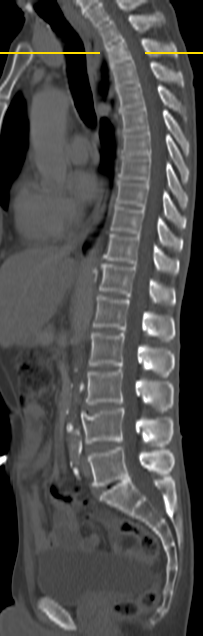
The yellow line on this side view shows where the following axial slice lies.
The line crosses the T3 vertebral body.
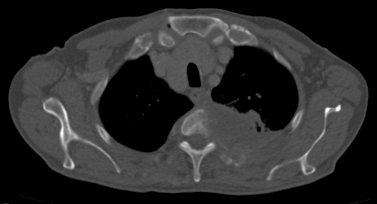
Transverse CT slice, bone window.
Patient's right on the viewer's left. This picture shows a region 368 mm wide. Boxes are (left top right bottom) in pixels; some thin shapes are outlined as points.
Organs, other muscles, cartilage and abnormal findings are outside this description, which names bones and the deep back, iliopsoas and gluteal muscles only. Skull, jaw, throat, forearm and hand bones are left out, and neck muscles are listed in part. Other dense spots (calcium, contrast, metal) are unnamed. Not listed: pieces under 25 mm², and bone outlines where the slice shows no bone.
[{"structure": "T3", "location": "(182 109 210 134) and outline 180,143 188,144 197,151 206,146 213,146 213,150 208,151 199,163 199,180 194,180 192,158 180,148"}, {"structure": "part of T4", "location": "(220 155 230 162)"}, {"structure": "left rib 1", "location": "(232 27 258 45)"}, {"structure": "left rib 2", "location": "(274 50 290 68)"}, {"structure": "left rib 3", "location": "(291 110 302 131)"}, {"structure": "right rib 1", "location": "(125 37 150 59)"}, {"structure": "right rib 2", "location": "(91 78 107 103)"}, {"structure": "right rib 3", "location": "(97 126 110 143)"}, {"structure": "sternum", "location": "(164 15 221 36)"}, {"structure": "left clavicle", "location": "(213 35 223 42)"}, {"structure": "right clavicle", "location": "(157 31 174 45)"}, {"structure": "left scapula", "location": "outline 337,105 340,109 327,116 325,131 307,156 314,170 305,174 297,163 288,166 282,163 280,166 283,167 278,167 269,179 276,159 298,158 311,146 323,129 325,108"}, {"structure": "right scapula", "location": "outline 50,97 61,102 72,128 99,146 118,171 103,152 79,140 71,141 67,148 74,167 70,169 63,165 60,123 43,108 44,101"}, {"structure": "left paraspinal muscles", "location": "(203 155 227 177)"}, {"structure": "right paraspinal muscles", "location": "(160 152 190 176)"}]